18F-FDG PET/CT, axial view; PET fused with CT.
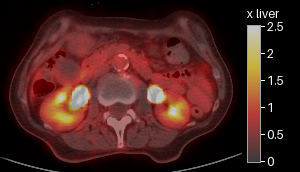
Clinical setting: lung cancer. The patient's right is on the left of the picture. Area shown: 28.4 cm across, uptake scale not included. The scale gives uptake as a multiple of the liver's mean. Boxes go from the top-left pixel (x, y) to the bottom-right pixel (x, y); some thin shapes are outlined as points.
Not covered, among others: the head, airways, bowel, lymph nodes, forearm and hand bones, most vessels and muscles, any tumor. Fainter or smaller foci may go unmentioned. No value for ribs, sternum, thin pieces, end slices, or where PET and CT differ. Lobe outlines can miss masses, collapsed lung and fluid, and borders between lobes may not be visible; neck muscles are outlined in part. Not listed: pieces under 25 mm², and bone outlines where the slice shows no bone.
Abdominal level.
| Structure | Location | Uptake |
|---|---|---|
| left kidney | (156, 91) to (189, 127) | about 1.4 x liver |
| right kidney | (40, 87) to (83, 129) | about 1.5 x liver |
| liver | (35, 73) to (39, 78) | - |
| aorta | (111, 55) to (128, 70) | about 0.8 x liver |
| IVC | (93, 62) to (108, 76) | - |
| left paraspinal muscles | (126, 121) to (172, 147) | about 0.3 x liver |
| right paraspinal muscles | (65, 126) to (114, 148) | about 0.4 x liver |
| left psoas muscle | (139, 86) to (149, 111) | - |
| right psoas muscle | (88, 93) to (97, 115) | - |
| vertebrae (parts of two levels) | (98, 95) to (133, 105) and (128, 110) to (138, 121) and (107, 117) to (130, 147) | - |
On PET there is increased uptake at (148, 85) to (164, 102) and (169, 106) to (177, 115), in or next to the left kidney (brightest of these: peak above the display maximum of 2.5 x liver). On PET there is increased uptake at (57, 94) to (64, 101), (61, 117) to (68, 119) and (70, 86) to (88, 109), in or next to the right kidney (highest among them: peak above the display maximum of 2.5 x liver).